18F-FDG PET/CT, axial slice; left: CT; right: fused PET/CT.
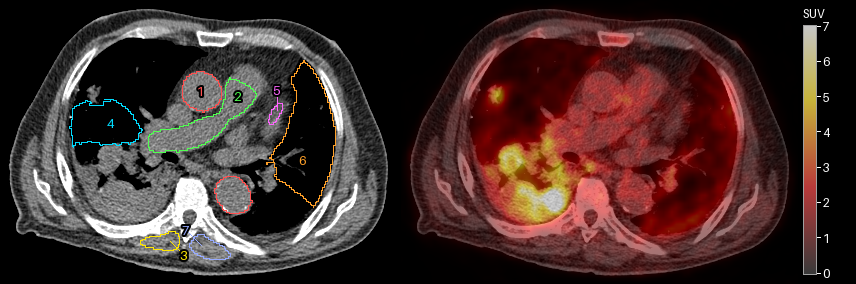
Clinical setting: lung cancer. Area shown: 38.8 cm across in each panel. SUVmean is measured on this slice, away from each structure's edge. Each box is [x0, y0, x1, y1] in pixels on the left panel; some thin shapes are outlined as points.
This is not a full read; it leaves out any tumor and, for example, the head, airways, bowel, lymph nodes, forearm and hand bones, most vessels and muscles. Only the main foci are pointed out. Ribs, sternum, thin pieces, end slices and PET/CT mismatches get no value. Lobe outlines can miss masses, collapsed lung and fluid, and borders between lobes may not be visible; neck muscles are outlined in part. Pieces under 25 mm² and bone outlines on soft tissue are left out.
Chest.
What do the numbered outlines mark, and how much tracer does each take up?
1: aorta, SUVmean 1.9
2: pulmonary artery, SUVmean 2.0
3: right deep back muscles, SUVmean 1.0
4: right middle lobe, SUVmean 1.5
5: myocardium
6: left upper lobe, SUVmean 1.6
7: left deep back muscles, SUVmean 1.0
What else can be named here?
Right upper lobe: [76, 39, 202, 128] and [121, 139, 139, 150]; SUVmean 1.0
Right ventricular outflow tract at its junction with the pulmonary artery: [231, 65, 265, 95]; SUVmean 1.5
Left scapula: outline 355,186 356,195 352,206 344,211 330,228 316,235 319,230 326,227 334,219 338,207 352,196
Right scapula: [34, 173, 64, 213]
Sternum: [197, 30, 232, 46]
Vertebrae (parts of two levels): outline 180,179 201,183 207,196 202,221 215,236 209,235 202,225 193,227 197,218 193,209 182,211 185,225 173,222 170,229 157,233 176,218 174,196 and [180, 230, 196, 241]
Right ribs: [125, 28, 144, 38] and outline 92,49 95,49 95,52 90,61 71,89 68,98 62,101 72,73 and [57, 153, 71, 198] and outline 171,203 174,209 171,218 145,235 105,235 88,219 112,226 142,225 161,215
Left ribs: outline 320,71 329,80 338,102 342,123 341,136 337,130 333,108 and outline 330,194 321,216 309,232 293,242 303,223 and outline 210,208 215,219 227,231 252,243 261,253 246,252 223,242 205,219
Increased uptake in the chest, right of the midline, next to a right rib and the right middle lobe covers [96, 129, 179, 224] (peak above SUV 7, the top of the scale). There is a focus of increased uptake in the right lung field, in or next to the right upper lobe (peak SUV 5.0 in this picture), at [89, 88, 102, 103]. There is a focus of increased uptake in the chest, right of the midline (peak SUV 3.7 in this picture), at [85, 167, 94, 176].